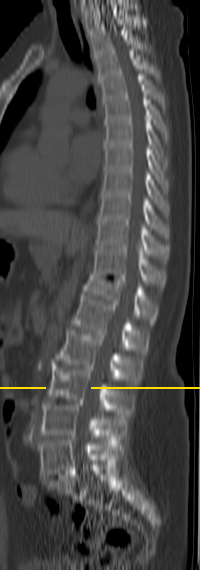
The yellow line on this side view shows where the following axial slice lies.
Level: L3.
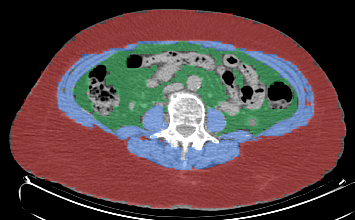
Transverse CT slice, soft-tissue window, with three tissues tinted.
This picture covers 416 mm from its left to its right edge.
Body composition at L3:
Blue: skeletal muscle, 106 cm²
Red: subcutaneous fat, 386 cm²
Green: visceral fat, 104 cm²